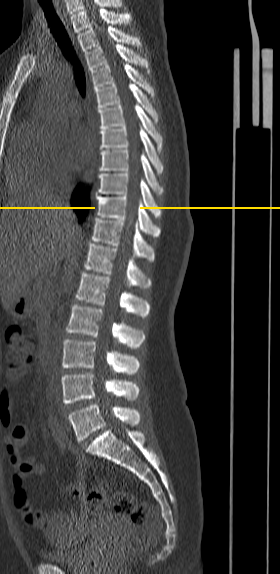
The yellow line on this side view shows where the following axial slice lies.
Level: T10.
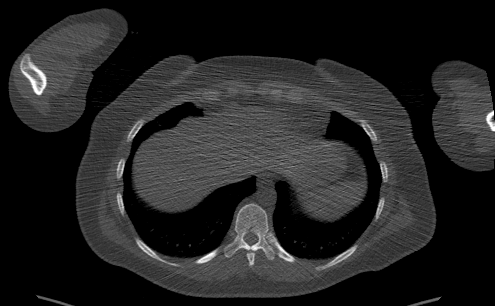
Axial CT, bone window.
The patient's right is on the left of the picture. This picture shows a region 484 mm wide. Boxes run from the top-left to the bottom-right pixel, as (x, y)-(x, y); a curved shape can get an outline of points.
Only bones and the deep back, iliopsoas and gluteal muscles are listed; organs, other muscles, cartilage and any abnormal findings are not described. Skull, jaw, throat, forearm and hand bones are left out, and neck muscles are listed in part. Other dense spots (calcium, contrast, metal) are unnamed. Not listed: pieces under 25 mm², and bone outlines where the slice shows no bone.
Anatomy:
- Part of T9: (247, 253)-(254, 264)
- T10 vertebra: (225, 204)-(274, 258)
- Left 6th rib: (360, 120)-(376, 140)
- Left 7th rib: (380, 162)-(387, 181)
- Left 8th rib: (375, 198)-(383, 220)
- Left 9th rib: (315, 245)-(356, 269)
- Left 10th rib: (268, 232)-(295, 261)
- Right 6th rib: (127, 119)-(144, 141)
- Right 7th rib: (117, 159)-(123, 178)
- Right 8th rib: (117, 193)-(123, 213)
- Right 9th rib: (135, 239)-(177, 266)
- Right 10th rib: (196, 250)-(219, 263)
- Left humerus: (485, 112)-(494, 131)
- Right humerus: (20, 54)-(46, 95)
- Left deep back muscles: (255, 253)-(302, 280)
- Right deep back muscles: (202, 253)-(247, 277)